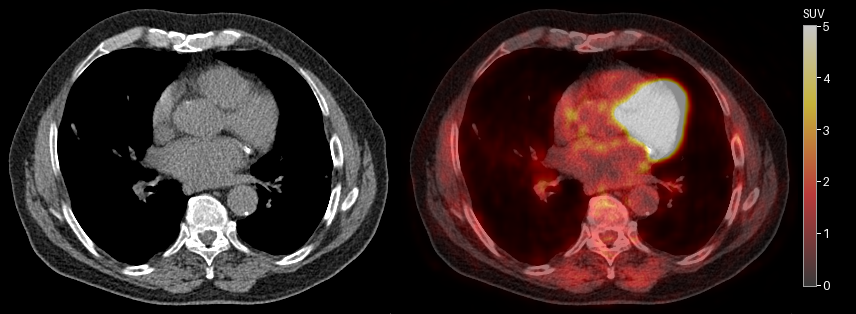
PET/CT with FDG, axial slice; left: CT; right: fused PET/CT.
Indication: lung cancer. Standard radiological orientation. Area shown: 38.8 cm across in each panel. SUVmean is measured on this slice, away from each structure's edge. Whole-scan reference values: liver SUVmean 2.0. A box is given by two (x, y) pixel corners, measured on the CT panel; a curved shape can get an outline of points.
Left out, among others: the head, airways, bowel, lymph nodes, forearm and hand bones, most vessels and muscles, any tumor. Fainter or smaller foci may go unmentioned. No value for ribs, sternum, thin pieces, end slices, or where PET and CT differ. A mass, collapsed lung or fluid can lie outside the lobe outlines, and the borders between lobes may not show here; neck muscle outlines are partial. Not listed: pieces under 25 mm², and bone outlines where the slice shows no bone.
The slice passes through the chest.
[{"structure": "left lower lobe", "location": "(238, 156)-(332, 253)", "uptake": "SUVmean 0.5, well below the liver"}, {"structure": "right lower lobe", "location": "(64, 171)-(187, 264) and (144, 174)-(151, 179)", "uptake": "SUVmean 0.4, well below the liver"}, {"structure": "right middle lobe", "location": "(58, 83)-(164, 181)", "uptake": "SUVmean 0.6, well below the liver"}, {"structure": "left upper lobe", "location": "outline (225, 51) (263, 52) (291, 66) (317, 100) (329, 155) (305, 156) (300, 161) (275, 168) (253, 167) (275, 145) (281, 108) (261, 76) (216, 56)", "uptake": "SUVmean 0.6, well below the liver"}, {"structure": "right upper lobe", "location": "(70, 49)-(186, 102)", "uptake": "SUVmean 0.2, well below the liver"}, {"structure": "myocardium", "location": "(227, 92)-(278, 147)", "uptake": "above SUV 5, the top of the scale"}, {"structure": "left atrium", "location": "(164, 137)-(244, 184)", "uptake": "SUVmean 1.5, below the liver"}, {"structure": "right atrium", "location": "(150, 85)-(177, 131)", "uptake": "SUVmean 1.6, below the liver"}, {"structure": "right ventricle", "location": "(195, 66)-(252, 108)", "uptake": "SUVmean 2.4, above the liver"}, {"structure": "aorta", "location": "(172, 99)-(218, 135) and (227, 185)-(258, 215)", "uptake": "SUVmean 1.7, similar to the liver"}, {"structure": "left deep back muscles", "location": "(216, 254)-(263, 282)", "uptake": "SUVmean 1.3"}, {"structure": "right deep back muscles", "location": "(152, 256)-(203, 285)", "uptake": "SUVmean 1.4"}, {"structure": "left scapula", "location": "(342, 189)-(357, 209)"}, {"structure": "sternum", "location": "(174, 36)-(199, 51)"}, {"structure": "vertebrae (parts of three levels)", "location": "(187, 196)-(224, 219) and (187, 231)-(203, 245) and (213, 231)-(226, 244) and (187, 243)-(229, 264) and (207, 266)-(212, 278)"}, {"structure": "right ribs", "location": "(73, 47)-(101, 78) and (50, 125)-(58, 175) and outline (64, 206) (72, 212) (78, 225) (92, 242) (92, 247) (98, 256) (91, 252) (73, 230) (65, 216) and (165, 227)-(187, 256) and (124, 265)-(154, 275)"}, {"structure": "left ribs", "location": "(301, 69)-(328, 115) and (330, 137)-(341, 165) and (324, 186)-(338, 225) and (227, 227)-(248, 253) and (276, 246)-(309, 264)"}]